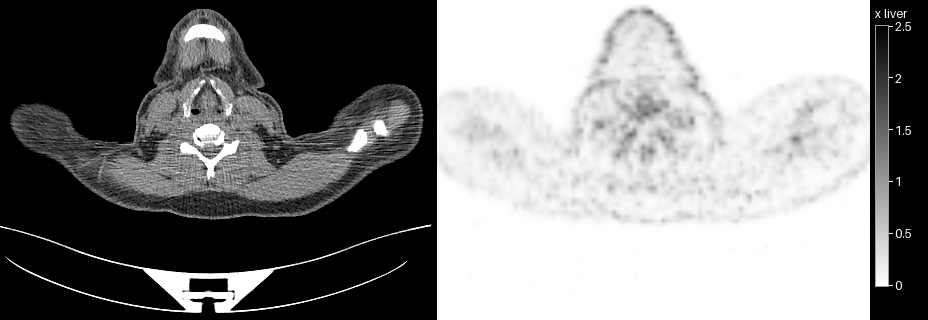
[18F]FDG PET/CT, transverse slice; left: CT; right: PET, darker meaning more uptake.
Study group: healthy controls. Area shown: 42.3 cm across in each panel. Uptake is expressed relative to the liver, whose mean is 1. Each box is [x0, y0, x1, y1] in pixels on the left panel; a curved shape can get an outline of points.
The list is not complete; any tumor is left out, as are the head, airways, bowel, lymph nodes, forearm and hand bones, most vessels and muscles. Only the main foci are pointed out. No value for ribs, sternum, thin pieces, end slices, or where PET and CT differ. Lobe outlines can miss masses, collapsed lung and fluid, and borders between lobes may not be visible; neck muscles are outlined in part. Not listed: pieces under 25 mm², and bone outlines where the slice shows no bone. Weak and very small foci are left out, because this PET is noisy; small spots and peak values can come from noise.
Level of the middle cervical spine.
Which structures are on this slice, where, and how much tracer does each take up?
Anatomy and uptake:
- Left deep back muscles (part): [218, 159, 243, 188]; mean uptake 0.3 times the liver's
- Right deep back muscles (part): [173, 161, 200, 184]; mean uptake 0.2 times the liver's
- Left clavicle: [347, 130, 366, 150]
- Left scapula: [374, 121, 387, 135]
- Cervical vertebrae (parts of two levels): [195, 124, 219, 138] and [215, 133, 223, 143] and [193, 135, 199, 144] and outline 233,141 237,141 234,151 227,152 215,162 212,167 214,174 209,178 207,178 209,168 199,155 195,152 181,151 181,144 186,142 204,158 212,159 220,154 224,145